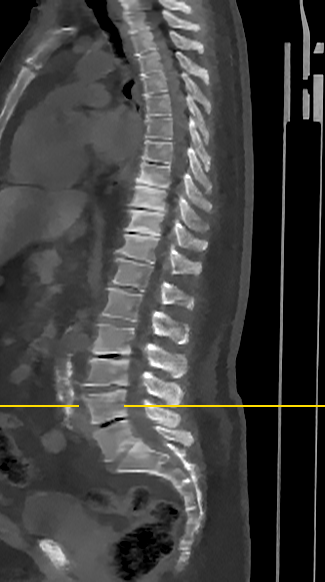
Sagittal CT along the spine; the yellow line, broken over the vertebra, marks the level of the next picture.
The line runs through the body of L4.
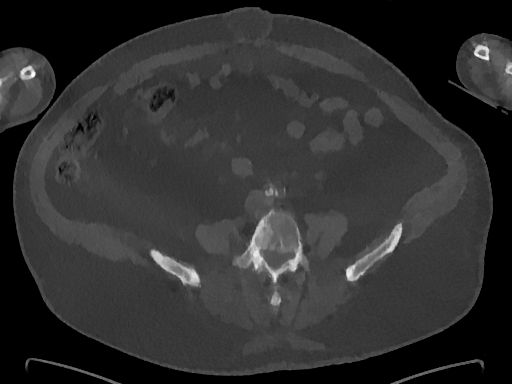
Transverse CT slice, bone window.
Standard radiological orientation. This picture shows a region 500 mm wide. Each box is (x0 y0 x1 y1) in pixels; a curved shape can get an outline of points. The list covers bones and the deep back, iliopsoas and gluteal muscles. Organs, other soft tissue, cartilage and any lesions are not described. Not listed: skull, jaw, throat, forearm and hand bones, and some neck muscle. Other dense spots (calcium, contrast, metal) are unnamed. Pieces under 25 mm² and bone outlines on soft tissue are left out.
Part of L3: (273 294 278 304). L4 vertebra: (239 213 300 285). The left ilium is at outline 401,220 403,233 397,248 373,262 354,282 347,282 345,269 372,253. The right ilium is at outline 144,246 197,272 201,287 189,287 159,267 147,255. Left deep back muscles at (281 272 347 328). Right deep back muscles: (204 271 267 327). Left psoas: (306 214 344 254). The right psoas is at (200 220 242 254).